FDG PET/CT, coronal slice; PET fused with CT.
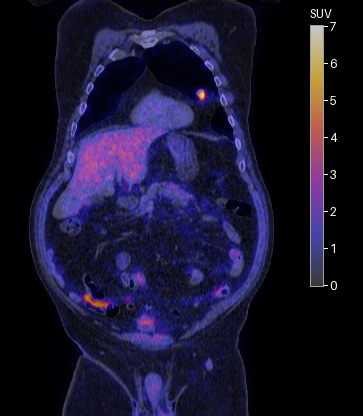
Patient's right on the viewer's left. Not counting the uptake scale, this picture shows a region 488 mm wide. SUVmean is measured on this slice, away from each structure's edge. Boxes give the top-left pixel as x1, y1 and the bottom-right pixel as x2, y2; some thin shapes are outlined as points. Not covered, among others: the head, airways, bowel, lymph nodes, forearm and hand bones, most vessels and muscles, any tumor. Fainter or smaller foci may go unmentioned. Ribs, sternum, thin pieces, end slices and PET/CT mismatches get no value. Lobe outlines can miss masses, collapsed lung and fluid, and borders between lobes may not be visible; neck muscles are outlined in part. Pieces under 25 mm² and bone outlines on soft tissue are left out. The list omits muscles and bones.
The plane lies in the front part of the trunk.
[{"structure": "bladder", "location": "x1=141 y1=324 x2=148 y2=329"}, {"structure": "gallbladder", "location": "x1=82 y1=193 x2=102 y2=205"}, {"structure": "liver", "location": "x1=52 y1=127 x2=165 y2=218", "uptake": "mean SUV 2.3"}, {"structure": "lower lobe of the left lung", "location": "x1=213 y1=109 x2=231 y2=138"}, {"structure": "lower lobe of the right lung", "location": "x1=76 y1=129 x2=78 y2=132"}, {"structure": "middle lobe of the right lung", "location": "x1=77 y1=86 x2=126 y2=130", "uptake": "mean SUV 0.3, well below the liver"}, {"structure": "upper lobe of the left lung", "location": "x1=142 y1=43 x2=217 y2=98", "uptake": "mean SUV 0.3, well below the liver"}, {"structure": "upper lobe of the right lung", "location": "x1=95 y1=58 x2=142 y2=87", "uptake": "mean SUV 0.3, well below the liver"}, {"structure": "pancreas", "location": "x1=138 y1=182 x2=192 y2=209", "uptake": "mean SUV 1.4, below the liver"}, {"structure": "stomach with its contents", "location": "x1=166 y1=131 x2=198 y2=181", "uptake": "mean SUV 1.1, below the liver"}, {"structure": "heart muscle", "location": "x1=168 y1=101 x2=194 y2=126", "uptake": "mean SUV 1.1, below the liver"}, {"structure": "left ventricle", "location": "x1=177 y1=107 x2=189 y2=121", "uptake": "mean SUV 1.2, below the liver"}, {"structure": "right ventricle", "location": "x1=131 y1=88 x2=176 y2=128", "uptake": "mean SUV 1.3, below the liver"}, {"structure": "portal or splenic vein", "location": "x1=116 y1=167 x2=121 y2=179"}]
A focus of increased uptake lies in the chest, left of the midline, next to the upper lobe of the left lung, at x1=198 y1=90 x2=205 y2=100; SUV up to 6.7 here.
Further areas of uptake in the abdomen or pelvis: x1=84 y1=294 x2=105 y2=306; SUV up to 6.4 here.